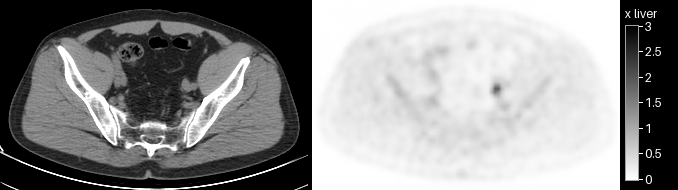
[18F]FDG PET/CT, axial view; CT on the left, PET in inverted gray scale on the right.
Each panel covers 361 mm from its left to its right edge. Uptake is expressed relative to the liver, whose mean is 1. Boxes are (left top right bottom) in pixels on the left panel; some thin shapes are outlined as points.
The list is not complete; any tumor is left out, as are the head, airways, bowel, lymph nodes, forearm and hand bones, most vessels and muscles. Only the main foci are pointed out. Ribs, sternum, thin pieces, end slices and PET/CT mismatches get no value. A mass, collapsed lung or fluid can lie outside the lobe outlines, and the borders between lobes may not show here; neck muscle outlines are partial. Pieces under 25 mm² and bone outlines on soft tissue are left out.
Pelvis.
The left iliac artery is at (192 83 196 89). Right iliac artery: (113 56 123 86). The left iliac vein is at (182 80 191 91). Right iliac vein: (120 76 126 85). Left paraspinal muscles at (157 149 173 162). Right paraspinal muscles (125 146 145 161): about 0.3 x liver. Left gluteus maximus, (183 124 278 164), about 0.2 x liver. The right gluteus maximus is at (27 119 120 164), about 0.2 x liver. Left gluteus medius, (215 66 278 130), about 0.2 x liver. The right gluteus medius is at (28 58 93 127), about 0.3 x liver. Left gluteus minimus outline 255,62 264,67 252,93 234,108 225,109 225,105 243,87 249,65: about 0.3 x liver. Right gluteus minimus, outline 51,52 58,56 63,77 82,101 83,108 65,98 57,88 49,71 48,55, about 0.4 x liver. The left iliopsoas muscle is at (197 44 246 93), about 0.3 x liver. The right iliopsoas muscle is at (64 41 112 92), about 0.3 x liver. The left iliac bone is at outline 246,58 248,64 238,92 220,109 203,135 194,144 187,146 188,127 203,100 221,86, about 0.5 x liver. Right iliac bone, outline 58,46 65,50 83,79 107,103 116,127 115,143 104,136 85,102 67,82 65,65, about 0.5 x liver. Sacrum, (110 107 193 156), about 0.4 x liver.